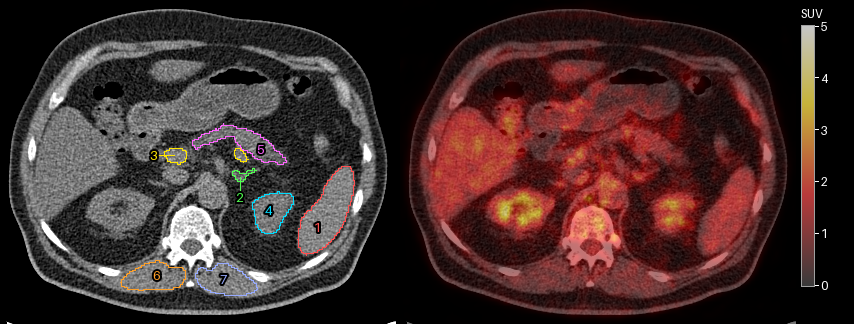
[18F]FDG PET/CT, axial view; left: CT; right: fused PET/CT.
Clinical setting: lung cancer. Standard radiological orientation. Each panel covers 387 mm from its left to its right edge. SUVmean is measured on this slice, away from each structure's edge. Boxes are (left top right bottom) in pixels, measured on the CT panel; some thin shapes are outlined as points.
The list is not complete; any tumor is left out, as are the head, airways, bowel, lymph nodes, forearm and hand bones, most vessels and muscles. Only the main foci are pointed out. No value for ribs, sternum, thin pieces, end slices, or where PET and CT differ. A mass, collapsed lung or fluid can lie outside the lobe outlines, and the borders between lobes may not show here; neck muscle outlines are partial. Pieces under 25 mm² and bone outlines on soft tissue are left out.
The slice passes through the abdomen.
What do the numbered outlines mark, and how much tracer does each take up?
1: spleen, mean SUV 1.5, below the liver
2: left adrenal
3: portal or splenic vein, mean SUV 1.9, similar to the liver
4: left kidney, mean SUV 2.2, above the liver
5: pancreas, mean SUV 1.4, below the liver
6: right paraspinal muscles, mean SUV 0.8
7: left paraspinal muscles, mean SUV 0.9
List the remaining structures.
Right adrenal: (154 182 166 187)
Right kidney: (87 186 154 232); mean SUV 2.5, above the liver
Liver: (35 106 117 218) and (150 59 203 81); mean SUV 1.8
Stomach with its contents: (127 66 279 130); mean SUV 0.8, below the liver
Aorta: (198 177 226 209); mean SUV 1.9, similar to the liver
IVC: (163 166 188 184); mean SUV 1.3, below the liver
Vertebrae (parts of two levels): (167 206 214 266) and (187 282 193 286); mean SUV 2.1
Right ribs: (50 93 62 105) and (29 137 34 158) and (41 219 65 249) and (163 241 168 248) and (98 267 119 275)
Left ribs: (364 143 370 159) and (354 190 362 210) and (303 253 326 267) and (249 273 268 281)